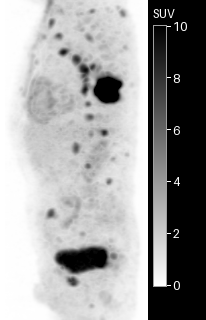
FDG PET maximum intensity projection (MIP), lateral view, front of the body on the left, from the shoulders to the upper thighs; darker means more uptake.
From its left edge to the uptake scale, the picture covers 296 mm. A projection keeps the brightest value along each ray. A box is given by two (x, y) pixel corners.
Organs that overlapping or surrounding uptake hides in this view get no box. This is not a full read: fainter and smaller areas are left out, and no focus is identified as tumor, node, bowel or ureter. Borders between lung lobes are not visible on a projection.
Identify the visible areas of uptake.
Heart, (26, 70)-(81, 119), peak SUV 4.5 in this picture. Kidney region, (75, 130)-(113, 188), peak SUV 6.1 in this picture.
Increased uptake at the level of the chest covers (70, 53)-(124, 106) (peak over SUV 10, where the scale ends). There is a focus of increased uptake at the level of the chest (peak SUV 9.2 in this picture), at (56, 46)-(73, 57). A focus of increased uptake lies at the level of the abdomen, at (97, 128)-(108, 137); peak SUV 8.6 in this picture. Focal uptake at the level of the chest, at (51, 31)-(63, 39): peak SUV 6.7 in this picture. Focal uptake at the level of the chest, at (84, 112)-(94, 120): peak SUV 6.7 in this picture. Focal uptake at the level of the abdomen, at (71, 142)-(79, 153): peak SUV 6.7 in this picture.
Further areas of uptake project over the abdomen or pelvis at (53, 244)-(111, 275), (67, 275)-(78, 287) and (46, 208)-(54, 218); brightest of these: peak over SUV 10, where the scale ends.